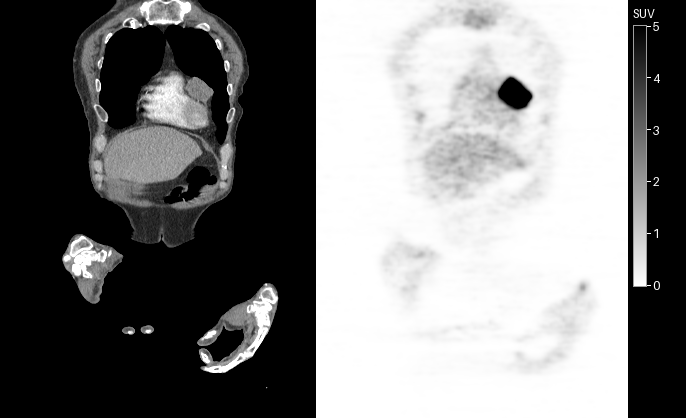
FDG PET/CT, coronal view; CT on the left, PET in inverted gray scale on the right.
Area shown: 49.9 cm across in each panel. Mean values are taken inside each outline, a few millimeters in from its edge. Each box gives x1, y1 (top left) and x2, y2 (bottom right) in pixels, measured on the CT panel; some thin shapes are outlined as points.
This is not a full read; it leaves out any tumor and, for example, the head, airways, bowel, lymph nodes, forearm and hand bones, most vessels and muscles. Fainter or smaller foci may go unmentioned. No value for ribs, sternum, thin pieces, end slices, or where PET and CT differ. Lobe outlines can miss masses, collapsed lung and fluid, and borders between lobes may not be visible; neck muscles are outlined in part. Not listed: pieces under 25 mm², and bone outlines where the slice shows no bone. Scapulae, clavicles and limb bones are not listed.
The plane lies in the front part of the trunk.
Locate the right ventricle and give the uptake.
At x1=143 y1=70 x2=194 y2=129; SUVmean 1.1.
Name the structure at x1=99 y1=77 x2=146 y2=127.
Right middle lobe, SUVmean 0.2.
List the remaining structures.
Myocardium: x1=183 y1=96 x2=209 y2=127; peak above SUV 5, the top of the scale
Right upper lobe: x1=100 y1=25 x2=164 y2=78; SUVmean 0.1
Left ribs: x1=197 y1=23 x2=209 y2=29 and x1=216 y1=39 x2=220 y2=48 and x1=225 y1=60 x2=229 y2=70 and x1=227 y1=83 x2=231 y2=93 and x1=227 y1=108 x2=234 y2=121
Left ventricle: x1=194 y1=109 x2=204 y2=122
Left upper lobe: x1=165 y1=24 x2=229 y2=142; SUVmean 0.2
Right ribs: x1=122 y1=18 x2=133 y2=27 and x1=105 y1=33 x2=111 y2=42 and x1=97 y1=57 x2=102 y2=67 and x1=96 y1=79 x2=99 y2=90 and x1=94 y1=105 x2=100 y2=116
Liver: x1=103 y1=126 x2=201 y2=185; SUVmean 1.2
Sternum: x1=146 y1=0 x2=185 y2=23
A focus of increased uptake lies in the chest, left of the midline, next to the left upper lobe and the right ventricle, at x1=182 y1=76 x2=215 y2=108; peak above SUV 5, the top of the scale.